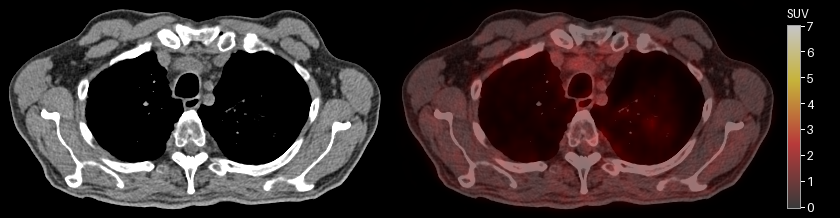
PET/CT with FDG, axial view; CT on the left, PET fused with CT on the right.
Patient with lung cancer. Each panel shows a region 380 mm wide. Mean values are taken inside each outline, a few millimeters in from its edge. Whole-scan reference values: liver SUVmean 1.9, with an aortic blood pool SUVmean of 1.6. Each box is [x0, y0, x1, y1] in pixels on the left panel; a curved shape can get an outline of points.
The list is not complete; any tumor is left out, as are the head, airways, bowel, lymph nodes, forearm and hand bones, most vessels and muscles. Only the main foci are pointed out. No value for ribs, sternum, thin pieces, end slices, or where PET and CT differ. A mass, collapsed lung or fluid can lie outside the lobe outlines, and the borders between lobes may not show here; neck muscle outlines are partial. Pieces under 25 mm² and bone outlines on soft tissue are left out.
Thoracic level.
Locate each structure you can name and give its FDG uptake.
| Structure | Location | Uptake |
|---|---|---|
| left upper lobe | [203, 86, 290, 163] | SUVmean 0.8, below the liver |
| right upper lobe | [86, 53, 182, 161] | SUVmean 0.5, well below the liver |
| left deep back muscles | [195, 167, 222, 188] | SUVmean 0.9 |
| right deep back muscles | [155, 164, 185, 186] | SUVmean 1.0 |
| left clavicle | [216, 30, 235, 50] | SUVmean 0.7 |
| right clavicle | [158, 27, 181, 48] | SUVmean 1.0 |
| left scapula | outline 335,122 349,122 350,125 334,134 328,151 306,173 304,180 312,186 310,189 299,190 292,183 282,184 287,180 283,177 269,189 264,187 268,180 282,172 293,179 312,164 327,148 | - |
| right scapula | outline 43,110 59,115 60,135 82,164 101,162 116,173 122,186 117,185 110,173 91,166 81,169 79,185 69,185 65,178 75,171 75,163 58,137 55,122 44,118 | - |
| sternum | [173, 25, 221, 44] | - |
| vertebrae (parts of three levels) | [183, 112, 196, 114] and [174, 115, 204, 146] and [195, 153, 205, 158] and outline 172,155 183,158 185,156 192,161 207,155 207,158 194,170 193,192 188,191 189,182 185,169 172,158 and [209, 162, 225, 174] | SUVmean 1.0 |
| right ribs | [109, 44, 150, 64] and [78, 81, 88, 98] and [80, 124, 93, 146] and [106, 161, 153, 171] | - |
| left ribs | [244, 34, 274, 53] and [295, 64, 308, 80] and [309, 99, 317, 121] and outline 299,140 301,142 295,153 283,165 263,174 235,171 219,162 225,160 246,166 267,164 | - |